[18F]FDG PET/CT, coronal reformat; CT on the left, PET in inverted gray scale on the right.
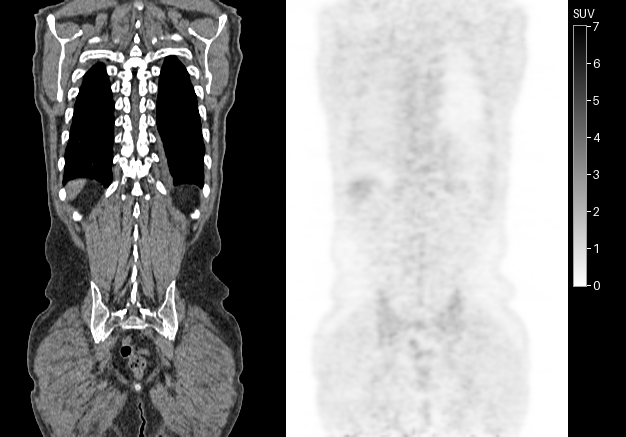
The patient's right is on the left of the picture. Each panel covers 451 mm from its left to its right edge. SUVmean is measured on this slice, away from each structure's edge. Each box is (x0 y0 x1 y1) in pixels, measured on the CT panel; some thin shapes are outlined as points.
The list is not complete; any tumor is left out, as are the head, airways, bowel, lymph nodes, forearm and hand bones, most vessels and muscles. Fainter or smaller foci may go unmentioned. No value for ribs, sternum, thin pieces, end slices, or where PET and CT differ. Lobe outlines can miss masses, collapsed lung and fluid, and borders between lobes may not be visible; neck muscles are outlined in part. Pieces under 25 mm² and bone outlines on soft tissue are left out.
The plane lies in the back part of the trunk.
| Structure | Location | Uptake |
|---|---|---|
| liver | (64 178 85 200) | mean SUV 1.7 |
| lower lobe of the left lung | (156 64 203 185) | mean SUV 0.4 |
| lower lobe of the right lung | (62 64 113 185) | mean SUV 0.8 |
| upper lobe of the left lung | (161 56 180 68) | - |
| left paraspinal muscles | (140 186 181 305) and (140 8 160 52) | mean SUV 0.8 |
| right paraspinal muscles | (88 195 132 307) and (111 11 134 53) | mean SUV 0.8 |
| left gluteus maximus | (153 306 230 436) | mean SUV 0.8 |
| right gluteus maximus | (37 306 120 436) | mean SUV 0.7 |
| left gluteus medius | (175 289 186 318) | - |
| right gluteus medius | (81 289 91 316) | mean SUV 0.8 |
| left iliac bone | (158 279 177 338) | mean SUV 1.6 |
| right iliac bone | (90 281 108 342) | mean SUV 1.5 |
| sacrum and coccyx | outline 137,302 138,302 139,305 141,306 142,308 144,308 145,309 148,309 150,313 152,313 153,311 155,311 155,318 156,319 158,319 160,323 163,323 164,324 164,327 165,328 165,331 166,332 166,337 165,337 165,336 163,335 162,333 159,333 159,332 157,331 156,328 155,327 153,327 152,325 145,325 144,327 121,327 121,326 119,325 118,323 117,325 114,325 113,327 111,328 110,331 108,332 108,335 107,335 106,337 104,338 101,338 101,332 102,331 102,326 103,324 104,324 105,326 106,324 109,322 109,319 111,318 111,313 112,311 113,313 115,313 116,311 118,311 119,309 124,309 125,308 125,306 126,304 127,304 127,305 125,306 125,310 124,312 122,313 122,320 123,321 125,321 126,319 129,319 130,317 138,317 139,319 141,319 142,318 142,313 140,312 140,308 139,306 137,305 and (135 384 139 389) | mean SUV 1.4 |
| left scapula | outline 221,15 225,15 221,31 208,45 206,54 207,70 210,73 210,85 208,91 206,91 208,82 204,63 206,45 200,38 193,37 189,30 195,34 200,34 203,39 210,39 217,33 | - |
| right scapula | outline 48,15 53,17 53,25 58,38 68,39 80,32 80,35 76,35 72,40 67,40 63,45 63,57 59,73 60,100 57,98 57,90 61,45 49,29 | - |
| vertebrae (parts of 16 levels) | (136 21 139 27) and (134 34 139 42) and (152 38 155 44) and (130 45 141 55) and (114 53 153 68) and (118 69 130 82) and (137 69 149 80) and (140 81 145 95) and (121 83 129 95) and (123 99 129 112) and (140 99 144 112) and (123 116 130 130) and (140 116 146 134) and (121 131 132 155) and (137 131 147 155) and (119 158 151 177) and (147 174 153 183) and (121 176 125 183) and (131 182 142 194) and (121 195 124 200) and (145 195 149 200) and (133 203 139 217) and (134 225 136 239) and (133 246 136 260) and (131 264 136 280) and (131 283 136 303) | mean SUV 1.4 |
| right ribs | (88 38 99 44) and (79 49 113 63) and (107 66 116 74) and (72 69 82 82) and (112 81 119 91) and (68 88 77 100) and (115 98 122 110) and (65 109 71 123) and (115 116 122 125) and (62 131 67 142) and (115 133 120 142) and (113 154 118 162) and (58 158 62 170) and (107 182 116 194) and (59 189 63 200) and (72 212 80 220) | - |
| left ribs | (170 34 182 40) and (155 49 191 59) and (151 66 158 76) and (187 68 198 78) and (148 81 155 91) and (195 86 202 98) and (146 99 153 110) and (199 107 205 119) and (147 114 153 125) and (203 129 208 142) and (149 133 154 142) and (151 154 157 160) and (204 156 210 168) and (157 182 164 192) and (203 184 208 196) and (192 210 199 218) | - |